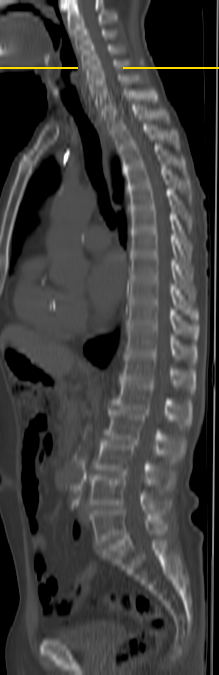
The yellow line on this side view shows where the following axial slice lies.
The slice is at C5.
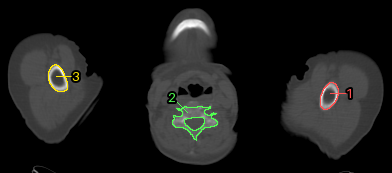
Transverse CT slice, bone window.
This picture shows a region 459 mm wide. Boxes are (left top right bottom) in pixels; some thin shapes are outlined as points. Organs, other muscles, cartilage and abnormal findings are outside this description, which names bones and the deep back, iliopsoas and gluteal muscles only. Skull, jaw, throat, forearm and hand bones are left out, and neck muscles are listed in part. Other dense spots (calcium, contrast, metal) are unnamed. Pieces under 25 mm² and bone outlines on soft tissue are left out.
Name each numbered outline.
1: left humerus
2: C5 vertebra
3: right humerus
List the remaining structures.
Left deep back muscles (part): (201 137 210 145)
Right deep back muscles (part): (175 138 183 143)